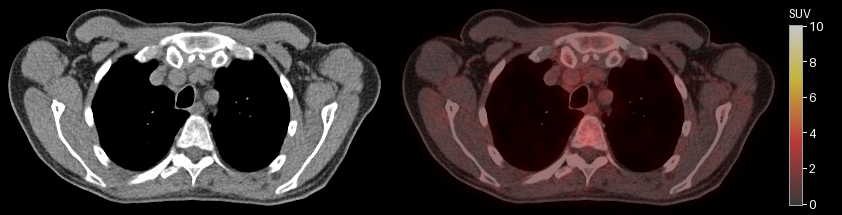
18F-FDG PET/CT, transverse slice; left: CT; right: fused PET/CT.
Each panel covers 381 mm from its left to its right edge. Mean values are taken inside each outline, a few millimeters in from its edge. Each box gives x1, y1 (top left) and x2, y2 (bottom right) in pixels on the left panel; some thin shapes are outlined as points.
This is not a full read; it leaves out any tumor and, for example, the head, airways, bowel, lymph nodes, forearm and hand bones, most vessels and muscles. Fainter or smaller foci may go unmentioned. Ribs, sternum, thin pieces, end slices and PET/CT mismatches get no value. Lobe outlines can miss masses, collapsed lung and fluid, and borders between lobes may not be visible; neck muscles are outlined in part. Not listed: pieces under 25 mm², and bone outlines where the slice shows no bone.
Chest.
Structures:
Left lower lobe: x1=219 y1=146 x2=272 y2=171
Left upper lobe: x1=210 y1=57 x2=287 y2=159; SUVmean 0.5
Right upper lobe: x1=93 y1=58 x2=187 y2=170; SUVmean 0.5
Left deep back muscles: x1=199 y1=169 x2=227 y2=187; SUVmean 0.8
Right deep back muscles: x1=162 y1=171 x2=189 y2=188; SUVmean 1.0
Left clavicle: x1=211 y1=50 x2=226 y2=65
Right clavicle: x1=166 y1=46 x2=183 y2=66; SUVmean 1.7
Left scapula: outline 333,102 336,103 336,108 321,145 299,174 295,185 277,191 301,168 316,148 324,130 322,110; SUVmean 1.2
Right scapula: outline 54,100 64,107 59,117 62,136 85,165 101,179 102,185 87,179 84,166 60,138 51,107
Sternum: x1=168 y1=32 x2=226 y2=61
Vertebrae (parts of two levels): x1=179 y1=117 x2=212 y2=150 and x1=176 y1=155 x2=187 y2=159 and outline 210,158 212,158 212,162 205,165 196,174 193,182 190,172 183,165 174,163 174,160 189,160 195,164 and x1=162 y1=168 x2=176 y2=177; SUVmean 2.3
Right ribs: x1=136 y1=48 x2=148 y2=62 and x1=96 y1=61 x2=110 y2=82 and x1=85 y1=109 x2=92 y2=125 and x1=94 y1=146 x2=107 y2=165 and outline 174,149 176,152 173,158 154,177 133,182 139,175 150,171 164,161
Left ribs: x1=238 y1=46 x2=252 y2=59 and x1=281 y1=77 x2=292 y2=99 and x1=288 y1=121 x2=295 y2=136 and x1=211 y1=149 x2=220 y2=164 and x1=270 y1=155 x2=284 y2=171